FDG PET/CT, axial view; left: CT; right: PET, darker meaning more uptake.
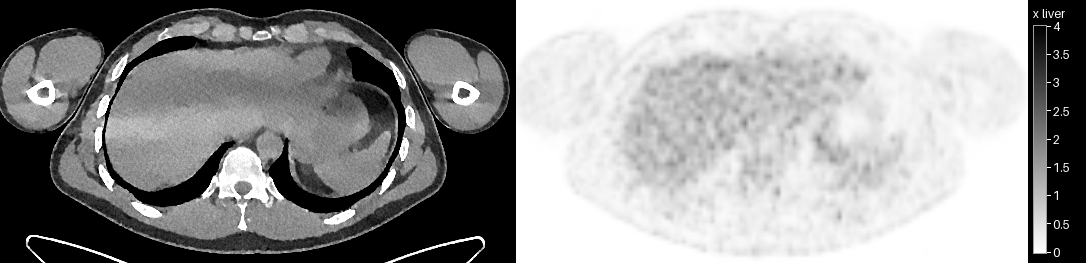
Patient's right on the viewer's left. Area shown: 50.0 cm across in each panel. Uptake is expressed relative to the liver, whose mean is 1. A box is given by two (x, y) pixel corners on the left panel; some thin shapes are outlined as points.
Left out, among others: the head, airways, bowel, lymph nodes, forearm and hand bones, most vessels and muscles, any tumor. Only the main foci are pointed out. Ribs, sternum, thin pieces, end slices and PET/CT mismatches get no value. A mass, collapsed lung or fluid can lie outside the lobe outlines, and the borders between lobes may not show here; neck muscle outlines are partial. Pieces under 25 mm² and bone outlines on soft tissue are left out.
Lower chest and upper abdomen.
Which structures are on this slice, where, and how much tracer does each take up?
[{"structure": "liver", "location": "(106, 46)-(331, 189)", "uptake": "here 1.0 times the whole liver's mean"}, {"structure": "left lower lobe", "location": "outline (375, 80) (387, 80) (398, 86) (406, 115) (400, 148) (383, 182) (347, 208) (331, 213) (318, 213) (287, 199) (270, 174) (270, 167) (281, 156) (284, 146) (287, 173) (292, 182) (308, 195) (325, 200) (360, 194) (387, 170) (398, 146) (401, 120) (393, 95)", "uptake": "mean uptake 0.3 times the liver's"}, {"structure": "right lower lobe", "location": "outline (226, 143) (229, 145) (221, 154) (206, 188) (192, 199) (175, 205) (141, 202) (129, 189) (116, 182) (107, 168) (108, 161) (111, 170) (124, 183) (146, 194) (155, 194) (188, 183) and (120, 58)-(137, 82)", "uptake": "mean uptake 0.4 times the liver's"}, {"structure": "right middle lobe", "location": "outline (178, 35) (188, 35) (192, 40) (186, 47) (170, 48) (143, 59) (135, 59) (158, 41)"}, {"structure": "left upper lobe", "location": "(347, 48)-(397, 85)", "uptake": "mean uptake 0.2 times the liver's"}, {"structure": "spleen", "location": "(315, 131)-(390, 193)", "uptake": "mean uptake 0.8 times the liver's"}, {"structure": "stomach", "location": "(281, 89)-(369, 163)", "uptake": "mean uptake 0.6 times the liver's"}, {"structure": "myocardium", "location": "(335, 70)-(342, 80)"}, {"structure": "right ventricle", "location": "(301, 50)-(330, 74)"}, {"structure": "aorta", "location": "(256, 132)-(281, 159)", "uptake": "mean uptake 0.7 times the liver's"}, {"structure": "inferior vena cava", "location": "(219, 120)-(240, 136)", "uptake": "mean uptake 1.1 times the liver's"}, {"structure": "left deep back muscles", "location": "(248, 204)-(316, 235)", "uptake": "mean uptake 0.2 times the liver's"}, {"structure": "right deep back muscles", "location": "(171, 201)-(237, 234)", "uptake": "mean uptake 0.2 times the liver's"}, {"structure": "left humerus", "location": "(453, 80)-(479, 103)", "uptake": "mean uptake 0.1 times the liver's"}, {"structure": "right humerus", "location": "(27, 78)-(54, 105)", "uptake": "mean uptake 0.2 times the liver's"}, {"structure": "sternum", "location": "(254, 31)-(269, 39)"}, {"structure": "vertebrae (parts of two levels)", "location": "(216, 147)-(272, 208) and (239, 212)-(244, 229)", "uptake": "mean uptake 0.8 times the liver's"}, {"structure": "right ribs", "location": "(158, 28)-(170, 38) and (111, 56)-(125, 80) and (97, 96)-(108, 117) and (95, 127)-(100, 152) and (100, 165)-(113, 191) and (203, 177)-(219, 196) and (134, 202)-(162, 217)"}, {"structure": "left ribs", "location": "(392, 64)-(405, 88) and (406, 107)-(414, 128) and (400, 139)-(407, 160) and (378, 170)-(394, 194) and (265, 179)-(282, 198) and (323, 210)-(353, 224)"}]